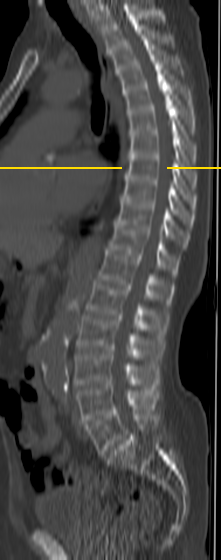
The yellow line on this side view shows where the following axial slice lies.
The slice is at T8.
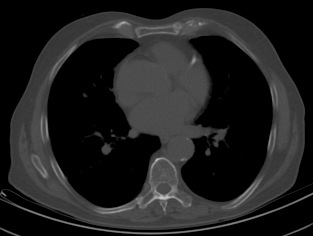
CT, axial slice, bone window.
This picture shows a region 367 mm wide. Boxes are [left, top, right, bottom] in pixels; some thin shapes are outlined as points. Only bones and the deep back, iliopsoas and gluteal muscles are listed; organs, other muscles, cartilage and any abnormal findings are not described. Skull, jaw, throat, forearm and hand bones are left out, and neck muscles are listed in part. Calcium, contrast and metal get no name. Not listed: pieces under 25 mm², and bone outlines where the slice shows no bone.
[{"structure": "part of T7", "location": "[159, 200, 166, 210]"}, {"structure": "T8 vertebra", "location": "[139, 157, 190, 208]"}, {"structure": "left 5th rib", "location": "[234, 40, 257, 61]"}, {"structure": "left 6th rib", "location": "[271, 86, 277, 108]"}, {"structure": "left 7th rib", "location": "[267, 129, 275, 154]"}, {"structure": "left 8th rib", "location": "outline 260,178 260,181 252,192 239,204 231,208 221,207 237,199"}, {"structure": "right 5th rib", "location": "[50, 47, 74, 80]"}, {"structure": "right 6th rib", "location": "[41, 116, 47, 142]"}, {"structure": "right 7th rib", "location": "[51, 160, 68, 190]"}, {"structure": "right 8th rib", "location": "outline 140,196 143,196 129,209 111,213 100,213 96,211 97,207 113,209 126,205"}, {"structure": "sternum", "location": "[135, 25, 177, 36]"}, {"structure": "right scapula", "location": "[31, 155, 47, 177]"}, {"structure": "left deep back muscles", "location": "[168, 201, 201, 215]"}, {"structure": "right deep back muscles", "location": "[130, 203, 159, 217]"}]